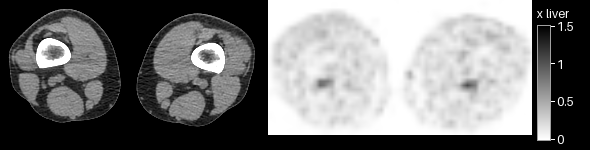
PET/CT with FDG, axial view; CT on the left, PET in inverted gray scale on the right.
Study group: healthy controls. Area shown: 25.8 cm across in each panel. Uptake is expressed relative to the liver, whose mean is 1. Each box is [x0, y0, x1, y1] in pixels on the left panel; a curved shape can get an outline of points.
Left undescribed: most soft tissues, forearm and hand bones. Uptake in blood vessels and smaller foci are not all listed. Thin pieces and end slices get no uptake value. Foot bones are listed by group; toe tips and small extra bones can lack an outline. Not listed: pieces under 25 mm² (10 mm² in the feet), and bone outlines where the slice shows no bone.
Thighs.
Left femur [191, 43, 224, 72]: mean uptake 0.2 times the liver's. Right femur [36, 38, 70, 67]: mean uptake 0.1 times the liver's.